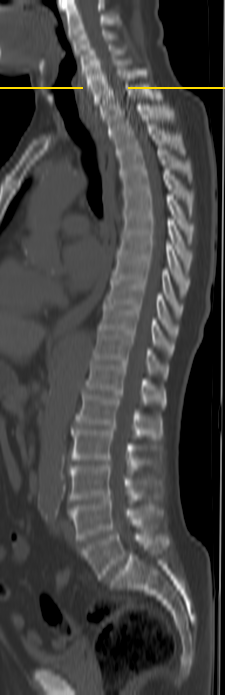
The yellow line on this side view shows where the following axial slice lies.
The line runs through the body of C6.
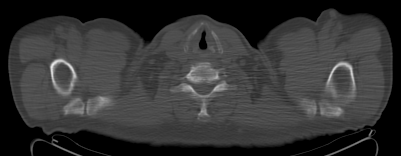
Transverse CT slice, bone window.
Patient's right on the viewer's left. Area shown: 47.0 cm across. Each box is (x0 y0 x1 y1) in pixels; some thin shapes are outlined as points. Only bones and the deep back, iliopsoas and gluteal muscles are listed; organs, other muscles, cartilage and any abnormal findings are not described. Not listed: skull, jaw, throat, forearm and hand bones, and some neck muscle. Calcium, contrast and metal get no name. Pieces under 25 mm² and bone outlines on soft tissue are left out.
The C6 vertebra is at (180 63 226 82). Part of C7 at outline 222,82 235,87 217,90 215,96 207,99 207,115 201,116 198,114 201,110 200,100 193,97 189,91 170,90 185,83 199,95 207,95. Left clavicle at (302 100 316 113). Right clavicle at (86 97 109 113). Left humerus at (326 60 355 102). Right humerus: (50 57 76 95). The left scapula is at (319 98 342 115). Right scapula: (64 97 83 113). Left deep back muscles (part): (210 95 232 118). The right deep back muscles (part) are at (171 95 195 117).